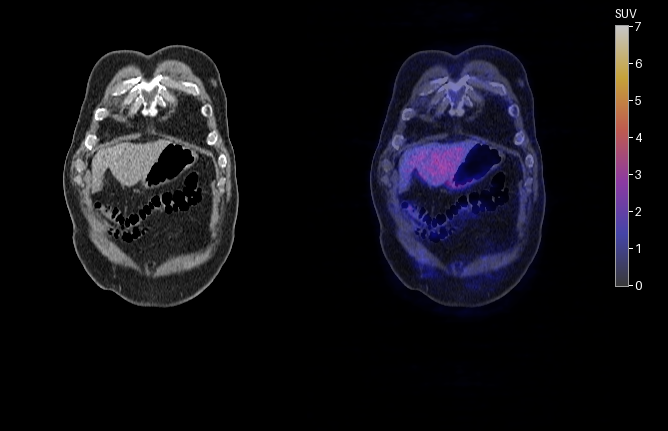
18F-FDG PET/CT, coronal slice; CT on the left, PET fused with CT on the right.
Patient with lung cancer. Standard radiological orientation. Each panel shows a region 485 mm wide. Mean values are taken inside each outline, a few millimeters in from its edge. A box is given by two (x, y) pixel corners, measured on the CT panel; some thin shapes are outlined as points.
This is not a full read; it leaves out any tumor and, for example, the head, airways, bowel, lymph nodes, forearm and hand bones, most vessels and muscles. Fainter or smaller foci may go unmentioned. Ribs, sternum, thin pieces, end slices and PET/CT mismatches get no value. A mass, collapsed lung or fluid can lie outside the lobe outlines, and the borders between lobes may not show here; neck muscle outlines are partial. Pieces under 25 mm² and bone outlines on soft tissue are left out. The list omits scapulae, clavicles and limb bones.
The plane lies in the front part of the trunk.
Anatomy and uptake:
Liver: (92, 141)-(170, 192); SUVmean 2.1
Stomach: (141, 142)-(196, 188); SUVmean 0.8, well below the liver
Sternum: (140, 77)-(159, 113)
Right ribs: (94, 109)-(104, 119) and (84, 137)-(93, 149)
Left ribs: (195, 86)-(197, 93) and (202, 105)-(210, 115) and (206, 133)-(215, 143) and (218, 156)-(225, 166)